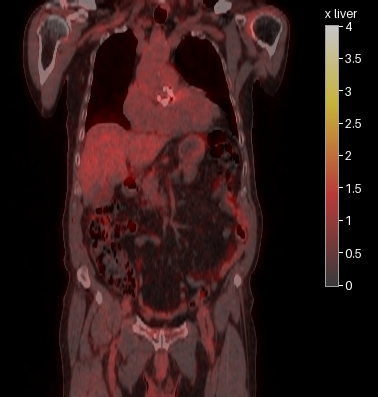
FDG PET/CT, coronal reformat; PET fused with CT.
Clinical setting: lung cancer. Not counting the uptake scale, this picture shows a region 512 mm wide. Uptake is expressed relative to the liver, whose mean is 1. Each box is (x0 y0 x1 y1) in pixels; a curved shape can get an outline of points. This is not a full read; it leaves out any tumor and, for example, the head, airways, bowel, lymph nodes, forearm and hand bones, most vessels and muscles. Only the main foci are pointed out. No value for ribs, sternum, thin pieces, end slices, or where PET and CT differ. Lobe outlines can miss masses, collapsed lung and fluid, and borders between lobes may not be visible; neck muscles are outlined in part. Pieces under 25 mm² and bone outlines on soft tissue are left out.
The plane lies in the front part of the trunk.
The gallbladder is at (91 181 113 208), about 0.7 x liver. The liver is at (80 122 169 205), mean uptake on this slice 1.0 times the whole liver's mean. The middle lobe of the right lung is at (86 84 128 127), about 0.4 x liver. Upper lobe of the left lung outline 188,38 195,38 196,41 207,41 218,56 222,74 227,84 227,96 235,119 237,133 235,130 234,133 231,130 230,116 226,109 219,105 218,102 215,102 214,99 206,96 208,91 204,87 196,87 195,83 190,83 189,80 186,80 185,75 176,68 176,50 179,44 187,41: about 0.2 x liver. Upper lobe of the right lung, (92 31 137 90), about 0.2 x liver. Pancreas (142 175 157 202) and (179 163 195 180): about 0.6 x liver. The stomach with its contents is at (179 138 204 165), about 0.6 x liver. Heart muscle (168 88 219 130): about 0.8 x liver. Right atrium (123 84 156 130): about 0.8 x liver. The left ventricle is at (179 94 212 124), about 0.7 x liver. Right ventricle (152 106 181 133): about 0.7 x liver. Aorta (136 44 168 96): about 0.8 x liver. The left external iliac or femoral artery is at (201 306 212 337). The right external iliac or femoral artery is at (122 300 127 305). Left external iliac or femoral vein: (196 313 206 340). Right external iliac or femoral vein: (122 303 130 315). Portal or splenic vein at (168 169 178 177). The pulmonary trunk is at (161 66 177 90), about 0.9 x liver. Left iliopsoas muscle, (215 288 233 330), about 0.3 x liver. The right iliopsoas muscle is at (92 284 120 346), about 0.5 x liver. Left pubis (163 322 186 349): about 0.7 x liver. The left iliac bone is at (234 275 240 287). Right pubis, (133 319 160 349), about 0.7 x liver. Right iliac bone (78 266 89 287) and (96 294 101 302): about 0.5 x liver. The left clavicle is at (215 3 230 12). Right clavicle: (63 0 94 8). The left humerus is at (250 13 281 55), about 0.2 x liver. The right humerus is at (37 16 69 83), about 0.2 x liver. Left scapula at (236 16 245 24). Right scapula, (65 6 87 30) and (47 0 63 12), about 0.4 x liver. Right ribs at (115 28 126 33) and (100 34 108 43) and (91 53 95 65) and (89 72 92 83) and (86 94 89 102) and (82 109 85 118) and (79 128 83 140) and (75 153 79 165) and (75 184 77 193). Left ribs: (192 31 203 37) and (212 44 217 52) and (222 63 225 71) and (230 97 234 105) and (235 113 239 124) and (239 134 243 146) and (243 163 246 174).